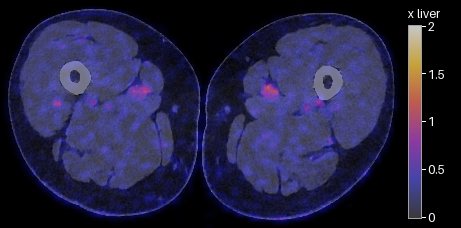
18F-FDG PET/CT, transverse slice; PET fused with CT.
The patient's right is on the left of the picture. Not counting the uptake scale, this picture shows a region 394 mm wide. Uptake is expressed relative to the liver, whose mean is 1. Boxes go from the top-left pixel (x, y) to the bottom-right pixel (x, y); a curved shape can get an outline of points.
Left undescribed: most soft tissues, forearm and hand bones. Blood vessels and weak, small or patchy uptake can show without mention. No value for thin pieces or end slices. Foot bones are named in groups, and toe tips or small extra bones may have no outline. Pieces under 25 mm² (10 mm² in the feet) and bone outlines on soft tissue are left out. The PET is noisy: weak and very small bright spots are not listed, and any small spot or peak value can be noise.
Thighs.
Structures:
- Left femur: (314, 65) to (343, 99); mean uptake 0.1 times the liver's
- Right femur: (59, 60) to (90, 93); mean uptake 0.1 times the liver's